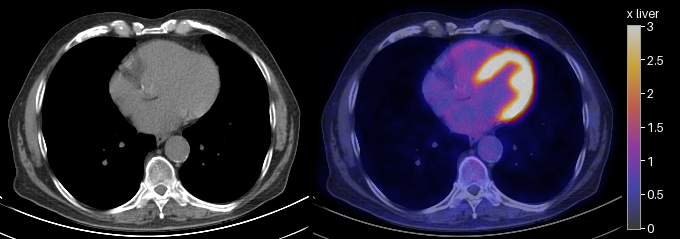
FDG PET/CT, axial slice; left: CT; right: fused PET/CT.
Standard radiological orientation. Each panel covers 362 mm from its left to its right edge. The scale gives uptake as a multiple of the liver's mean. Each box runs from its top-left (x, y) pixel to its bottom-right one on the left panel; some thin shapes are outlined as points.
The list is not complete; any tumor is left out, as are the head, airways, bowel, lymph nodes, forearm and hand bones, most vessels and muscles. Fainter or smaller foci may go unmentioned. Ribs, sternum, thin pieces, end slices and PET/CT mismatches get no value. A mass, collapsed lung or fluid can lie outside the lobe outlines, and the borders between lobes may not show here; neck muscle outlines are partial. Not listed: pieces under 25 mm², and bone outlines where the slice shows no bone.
The slice passes through the chest.
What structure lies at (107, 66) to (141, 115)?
Right atrium, about 0.8 x liver.
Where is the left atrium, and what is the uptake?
At (136, 95) to (186, 133); about 0.8 x liver.
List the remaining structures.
Middle lobe of the right lung: (43, 37) to (132, 115); about 0.1 x liver
Left ventricle: (157, 60) to (212, 113); about 1.5 x liver
Sternum: (137, 26) to (164, 34)
Right ventricle: (129, 40) to (191, 74); about 1.0 x liver
Upper lobe of the left lung: (205, 35) to (261, 100); about 0.2 x liver
Right ribs: (65, 36) to (80, 49) and (36, 82) to (44, 112) and (39, 134) to (46, 157) and (54, 180) to (86, 210) and outline (142, 183) (145, 185) (145, 190) (134, 206) (116, 212) (111, 211) (131, 200) (139, 191)
Left ribs: (254, 56) to (270, 83) and (270, 105) to (275, 128) and (261, 151) to (271, 178) and outline (177, 182) (191, 196) (205, 203) (219, 206) (234, 204) (234, 206) (225, 211) (194, 205) (177, 190) (175, 186)
Heart muscle: outline (191, 53) (210, 56) (218, 66) (221, 80) (216, 102) (208, 112) (197, 118) (189, 118) (187, 114) (200, 108) (211, 94) (213, 75) (209, 66) (197, 59) (185, 65) (172, 78) (159, 76) (176, 60); above the display maximum of 3 x liver
Vertebrae (parts of two levels): (138, 157) to (185, 206) and (155, 199) to (167, 210); about 0.7 x liver
Left paraspinal muscles: (165, 201) to (201, 217); about 0.4 x liver
Right paraspinal muscles: (124, 203) to (156, 219); about 0.5 x liver
Aorta: (165, 136) to (189, 161); about 0.7 x liver
Lower lobe of the right lung: (43, 95) to (155, 208); about 0.2 x liver
Lower lobe of the left lung: (180, 76) to (269, 202); about 0.2 x liver